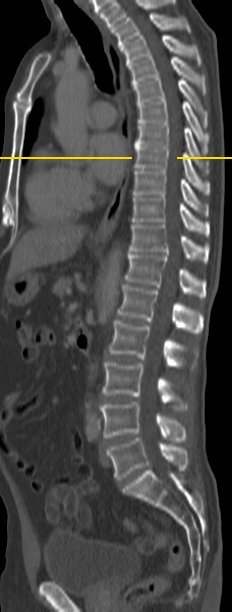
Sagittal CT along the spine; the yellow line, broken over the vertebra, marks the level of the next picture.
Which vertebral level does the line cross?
The line runs through the body of T8.
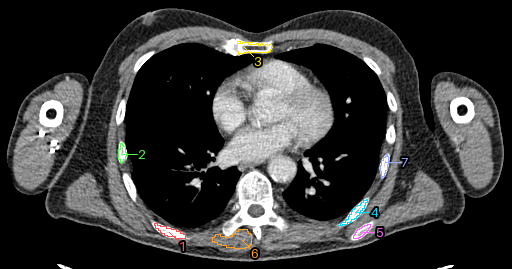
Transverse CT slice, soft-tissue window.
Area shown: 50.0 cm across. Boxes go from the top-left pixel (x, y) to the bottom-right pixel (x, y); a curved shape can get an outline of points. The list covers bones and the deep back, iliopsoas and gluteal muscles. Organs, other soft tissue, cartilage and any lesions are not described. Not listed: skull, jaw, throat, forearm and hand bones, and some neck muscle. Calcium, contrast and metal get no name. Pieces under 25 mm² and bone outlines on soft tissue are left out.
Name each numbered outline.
1: right 8th rib
2: right 6th rib
3: sternum
4: left 8th rib
5: left scapula
6: right deep back muscles
7: left 7th rib
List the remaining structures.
Part of T7: (254, 226) to (260, 238)
T8 vertebra: (223, 172) to (287, 235)
Left 4th rib: (365, 59) to (379, 75)
Left 5th rib: (388, 92) to (396, 111)
Left 6th rib: (386, 126) to (394, 142)
Right 4th rib: (134, 52) to (153, 71)
Right 5th rib: (117, 102) to (123, 124)
Right 7th rib: (124, 174) to (136, 201)
Left humerus: (450, 97) to (474, 123)
Right humerus: (39, 100) to (62, 127)
Left deep back muscles: (263, 228) to (310, 247)